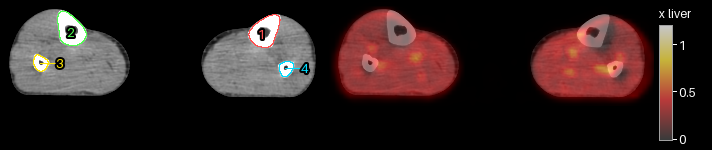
FDG PET/CT, axial slice; CT on the left, PET fused with CT on the right.
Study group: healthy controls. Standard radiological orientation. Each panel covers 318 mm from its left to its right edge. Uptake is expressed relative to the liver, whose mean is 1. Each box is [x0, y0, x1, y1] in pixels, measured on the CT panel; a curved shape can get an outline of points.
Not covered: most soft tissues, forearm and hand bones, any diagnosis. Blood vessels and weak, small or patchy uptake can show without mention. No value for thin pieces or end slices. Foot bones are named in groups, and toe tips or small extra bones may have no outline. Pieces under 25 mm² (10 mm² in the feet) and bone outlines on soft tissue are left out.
Lower legs.
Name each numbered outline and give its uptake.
1: left tibia, about 0.2 x liver
2: right tibia, about 0.1 x liver
3: right fibula
4: left fibula